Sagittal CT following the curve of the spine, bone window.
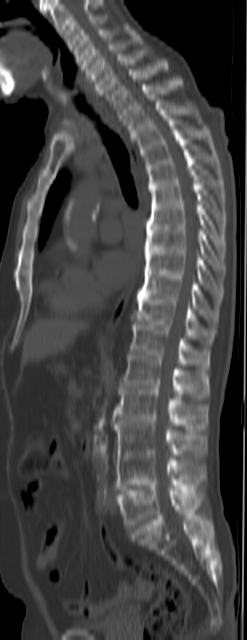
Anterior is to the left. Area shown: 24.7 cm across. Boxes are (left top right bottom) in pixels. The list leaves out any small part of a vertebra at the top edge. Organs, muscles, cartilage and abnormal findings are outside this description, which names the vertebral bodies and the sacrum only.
C2: (44 0 75 34) (only partly shown). C3: (66 25 81 45). C4 at (75 38 91 59). C5: (83 53 102 74). C6 at (94 65 111 85). The C7 vertebra is at (102 80 123 96). The T1 vertebra is at (114 95 136 114). T2: (127 110 148 130). T3 at (137 128 162 149). The T4 vertebra is at (144 145 170 165). T5 at (149 165 176 184). T6 at (152 185 180 204). T7: (151 205 185 229). T8: (145 230 185 249). T9: (146 250 184 274). T10: (143 275 180 299). T11 at (139 300 173 325). The T12 vertebra is at (132 325 166 354). L1 at (125 355 161 385). L2: (121 390 157 419). L3: (117 425 154 454). L4 at (117 455 155 484). L5 at (121 490 159 524). The sacrum and coccyx are at (132 515 221 629).